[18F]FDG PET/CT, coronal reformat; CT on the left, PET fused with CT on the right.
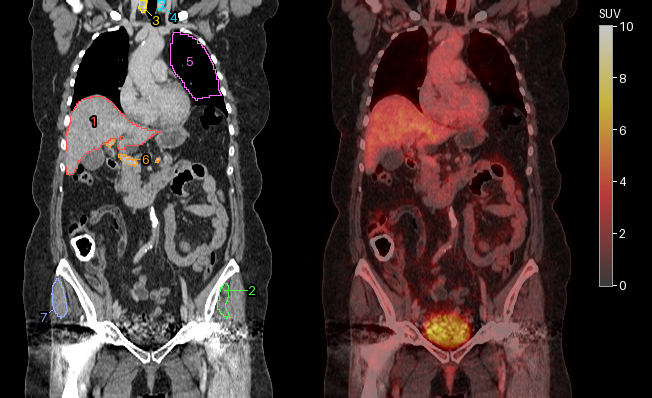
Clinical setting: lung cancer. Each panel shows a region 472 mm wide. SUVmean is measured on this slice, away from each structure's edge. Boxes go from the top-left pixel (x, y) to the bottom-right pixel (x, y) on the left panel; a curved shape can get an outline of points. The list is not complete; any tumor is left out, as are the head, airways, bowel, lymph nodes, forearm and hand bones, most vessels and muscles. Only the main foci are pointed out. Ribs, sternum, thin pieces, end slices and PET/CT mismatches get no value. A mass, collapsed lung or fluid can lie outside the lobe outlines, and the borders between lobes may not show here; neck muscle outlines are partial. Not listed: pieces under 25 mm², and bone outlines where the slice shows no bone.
The plane lies in the middle of the trunk.
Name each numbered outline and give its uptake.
1: liver, SUVmean about 3.7
2: left gluteus minimus, SUVmean about 1.2
3: right thyroid lobe, SUVmean about 2.3, below the liver
4: left thyroid lobe
5: left upper lobe, SUVmean about 0.7, well below the liver
6: portal and splenic vein, SUVmean about 2.7, below the liver
7: right gluteus medius, SUVmean about 1.0
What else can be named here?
Urinary bladder: (129, 323) to (167, 343); peak SUV 7.1 in this picture
Gallbladder: (80, 150) to (103, 170); SUVmean about 0.8, well below the liver
Left lower lobe: outline (210, 96) (221, 96) (226, 115) (215, 104) (210, 104) (209, 102) (197, 104) (198, 99) (209, 98)
Right lower lobe: (71, 98) to (80, 108) and (106, 96) to (119, 104)
Right middle lobe: (73, 68) to (124, 98); SUVmean about 0.7, well below the liver
Right upper lobe: (79, 28) to (127, 74); SUVmean about 0.7, well below the liver
Pancreas: (118, 163) to (140, 196) and (159, 154) to (171, 168); SUVmean about 1.9, below the liver
Stomach: (155, 126) to (187, 149); SUVmean about 1.2, well below the liver
Myocardium: outline (166, 81) (175, 81) (181, 84) (189, 99) (188, 115) (177, 125) (160, 123) (155, 117) (155, 111) (151, 104) (151, 98) (157, 101) (161, 114) (167, 120) (174, 120) (183, 114) (184, 98) (181, 92) (176, 87) (159, 89) (158, 84); SUVmean about 2.2, below the liver
Right atrium: (118, 75) to (150, 121); SUVmean about 2.3, below the liver
Left ventricle: (151, 88) to (183, 119); SUVmean about 2.8, below the liver
Right ventricle: (143, 98) to (157, 123)
Aorta: (128, 36) to (163, 95) and (149, 207) to (157, 239); SUVmean about 2.7, below the liver
Left iliac or femoral artery: (180, 278) to (187, 303)
Right iliac or femoral artery: outline (148, 242) (150, 244) (150, 247) (142, 253) (136, 262) (134, 262) (133, 259) (136, 253) (139, 251) (139, 248) (144, 244) (147, 244) and (113, 300) to (117, 307)
Left iliac or femoral vein: (180, 304) to (187, 320)
Right iliac or femoral vein: (112, 306) to (120, 320)
Pulmonary artery: (151, 60) to (166, 80); SUVmean about 2.8, below the liver
Left gluteus medius: (229, 274) to (242, 316); SUVmean about 1.1
Right gluteus minimus: (64, 280) to (80, 320); SUVmean about 0.9
Left iliopsoas: outline (223, 265) (218, 282) (204, 300) (201, 316) (192, 318) (189, 316) (188, 308) (186, 307) (188, 298) (196, 297); SUVmean about 1.1
Right iliopsoas: outline (76, 274) (92, 291) (101, 297) (110, 298) (110, 316) (106, 320) (98, 318) (92, 300) (76, 279); SUVmean about 1.2
Left hip bone: outline (230, 259) (234, 259) (238, 269) (225, 279) (219, 287) (210, 317) (213, 321) (213, 328) (201, 339) (189, 339) (183, 343) (173, 344) (158, 363) (151, 358) (151, 353) (169, 342) (188, 321) (197, 321) (205, 316) (206, 300) (219, 282) (220, 276); SUVmean about 1.5
Right hip bone: outline (60, 259) (65, 259) (70, 271) (73, 272) (75, 279) (89, 298) (94, 310) (95, 320) (110, 321) (128, 342) (148, 353) (148, 361) (143, 363) (124, 344) (106, 343) (105, 341) (99, 346) (90, 344) (89, 338) (92, 332) (85, 324) (87, 315) (78, 295) (73, 285) (63, 275) (56, 273); SUVmean about 1.9
Left clavicle: (176, 11) to (186, 20)
Right clavicle: (111, 11) to (119, 20)
Right femur: (62, 347) to (78, 397); SUVmean about 1.1
Right humerus: (65, 0) to (81, 12)
Right ribs: (107, 26) to (117, 31) and (92, 34) to (98, 38) and (79, 51) to (84, 57) and (74, 66) to (77, 70) and (70, 79) to (74, 85) and (67, 96) to (70, 104) and (64, 116) to (68, 125) and (62, 139) to (64, 149) and (60, 163) to (63, 170)
Left ribs: (180, 28) to (190, 33) and (198, 39) to (204, 44) and (211, 54) to (216, 63) and (217, 71) to (221, 80) and (220, 86) to (225, 95) and (226, 103) to (230, 112) and (229, 126) to (232, 134) and (230, 146) to (232, 155) and (228, 167) to (232, 174)